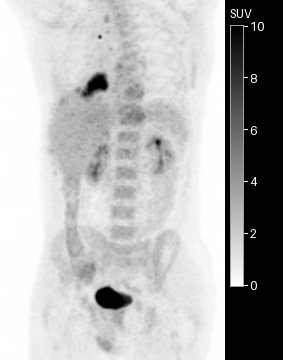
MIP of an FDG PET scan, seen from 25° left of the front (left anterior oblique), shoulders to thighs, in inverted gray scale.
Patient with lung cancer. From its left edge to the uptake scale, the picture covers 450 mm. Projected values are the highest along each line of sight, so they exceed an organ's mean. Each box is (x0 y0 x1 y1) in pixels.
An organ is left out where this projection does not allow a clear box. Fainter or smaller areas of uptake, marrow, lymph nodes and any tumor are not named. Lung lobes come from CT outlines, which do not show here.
Liver (49 94 130 189): projected value about SUV 2.9. The spleen is at (139 97 190 153), projected value about SUV 2.3. Left kidney (139 128 180 183): peak SUV 9.8 in this picture. Right kidney (78 139 114 191): peak SUV 6.7 in this picture. The urinary bladder is at (92 284 134 314), peak above SUV 10, the top of the scale.
Increased uptake in the right lung field, in or next to the right lower lobe covers (74 71 109 101) (peak above SUV 10, the top of the scale). There is a focus of increased uptake over the right upper lobe (peak SUV 8.2 in this picture), at (97 35 102 38). There is a focus of increased uptake in the chest, near the midline (peak SUV 5.0 in this picture), at (113 62 123 74). Focal uptake in the lower neck or upper chest, near the midline, at (103 14 110 23): peak SUV 4.2 in this picture.
Further increased uptake at (79 262 95 278) (peak SUV 5.2 in this picture) lies outside the named organs, though on this projection it may overlap them.